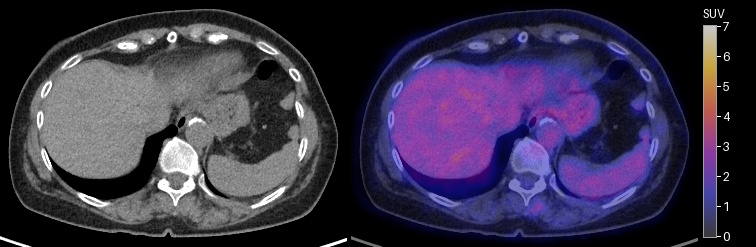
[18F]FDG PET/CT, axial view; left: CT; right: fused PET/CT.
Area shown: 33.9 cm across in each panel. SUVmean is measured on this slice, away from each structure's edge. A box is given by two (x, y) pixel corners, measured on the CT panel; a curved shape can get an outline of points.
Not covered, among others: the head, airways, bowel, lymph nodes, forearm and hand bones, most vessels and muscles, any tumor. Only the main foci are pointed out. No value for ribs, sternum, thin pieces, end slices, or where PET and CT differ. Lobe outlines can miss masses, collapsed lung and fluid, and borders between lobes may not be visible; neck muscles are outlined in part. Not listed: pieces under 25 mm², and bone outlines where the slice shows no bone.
Lower chest and upper abdomen.
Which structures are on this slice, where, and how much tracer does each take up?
Liver (43, 59)-(181, 178): SUVmean about 2.6. Left lower lobe at (207, 179)-(218, 194). The right lower lobe is at outline (170, 126) (175, 127) (176, 132) (162, 139) (146, 183) (127, 194) (110, 198) (86, 194) (63, 180) (53, 166) (55, 164) (63, 172) (91, 181) (124, 178) (142, 165) (148, 139), SUVmean about 1.3. The spleen is at (208, 141)-(296, 195), SUVmean about 2.1. Stomach, (205, 78)-(249, 135), SUVmean about 2.5. The right ventricle is at (179, 53)-(238, 78). Aorta, (185, 118)-(212, 146), SUVmean about 2.2. The inferior vena cava is at (145, 109)-(169, 132), SUVmean about 2.5. The left deep back muscles are at (179, 195)-(228, 223), SUVmean about 1.2. Right deep back muscles (117, 193)-(170, 220): SUVmean about 0.9. Vertebrae (parts of two levels): (165, 139)-(198, 174) and (184, 179)-(193, 186) and (158, 184)-(193, 203). Right ribs: (62, 56)-(79, 69) and (41, 82)-(50, 98) and (37, 112)-(42, 128) and (42, 150)-(51, 170) and (79, 194)-(109, 206). Left ribs: (258, 43)-(277, 54) and (290, 69)-(299, 81) and (296, 103)-(302, 117) and (298, 139)-(306, 160) and (199, 176)-(213, 195) and (251, 189)-(283, 207).